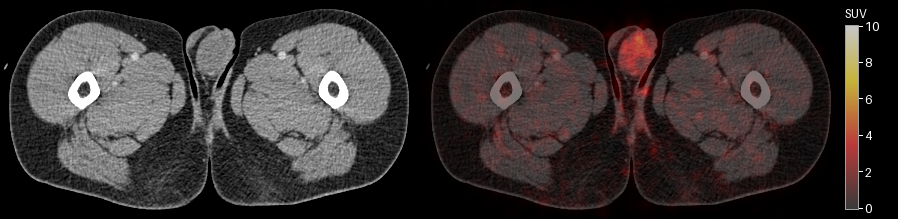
18F-FDG PET/CT, transverse slice; CT on the left, PET fused with CT on the right.
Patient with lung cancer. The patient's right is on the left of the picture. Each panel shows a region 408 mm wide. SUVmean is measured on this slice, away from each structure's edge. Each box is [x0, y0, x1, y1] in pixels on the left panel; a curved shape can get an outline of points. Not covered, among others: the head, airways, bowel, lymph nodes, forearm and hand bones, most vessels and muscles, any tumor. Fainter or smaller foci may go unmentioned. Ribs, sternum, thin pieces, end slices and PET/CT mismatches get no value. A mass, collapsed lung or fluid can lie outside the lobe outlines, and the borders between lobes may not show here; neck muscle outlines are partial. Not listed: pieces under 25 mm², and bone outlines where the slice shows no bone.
Upper thighs.
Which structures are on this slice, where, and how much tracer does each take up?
Left gluteus maximus, [300, 128, 350, 175], mean SUV 0.5. Right gluteus maximus [65, 134, 124, 178]: mean SUV 0.5. Left femur [319, 71, 348, 107]: mean SUV 0.6. Right femur [68, 71, 99, 108]: mean SUV 0.6.
Focal uptake in the region below the hip bones, near the midline, at [213, 36, 220, 46]: SUV up to 4.9 here.